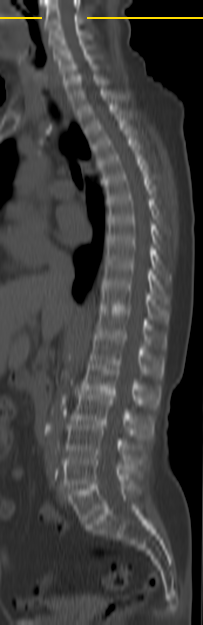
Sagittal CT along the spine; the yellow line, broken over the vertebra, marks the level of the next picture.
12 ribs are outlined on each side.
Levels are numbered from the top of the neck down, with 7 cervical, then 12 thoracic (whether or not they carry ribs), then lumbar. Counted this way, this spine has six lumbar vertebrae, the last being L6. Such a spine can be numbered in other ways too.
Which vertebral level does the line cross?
The slice is at C2.
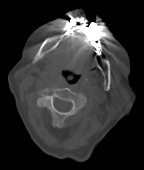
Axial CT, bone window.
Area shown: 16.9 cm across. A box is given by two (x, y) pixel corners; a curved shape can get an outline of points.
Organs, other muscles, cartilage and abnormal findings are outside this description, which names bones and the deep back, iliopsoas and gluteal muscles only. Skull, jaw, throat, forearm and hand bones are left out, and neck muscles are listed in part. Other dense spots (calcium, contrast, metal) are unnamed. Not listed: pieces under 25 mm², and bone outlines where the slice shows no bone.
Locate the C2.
At (40, 88)-(85, 127).
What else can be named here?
Part of C3: (37, 98)-(42, 106)